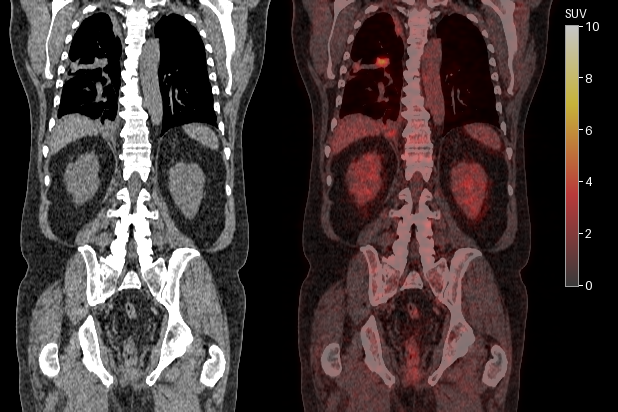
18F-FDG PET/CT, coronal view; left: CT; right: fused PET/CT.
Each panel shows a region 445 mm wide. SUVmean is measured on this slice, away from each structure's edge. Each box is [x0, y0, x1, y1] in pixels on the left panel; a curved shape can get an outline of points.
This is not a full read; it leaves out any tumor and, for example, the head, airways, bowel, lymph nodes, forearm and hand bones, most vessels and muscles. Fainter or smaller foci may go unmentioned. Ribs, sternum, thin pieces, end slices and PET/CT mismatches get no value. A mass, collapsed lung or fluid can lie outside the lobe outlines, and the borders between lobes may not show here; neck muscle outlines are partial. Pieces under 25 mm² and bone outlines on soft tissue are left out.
The plane lies in the back part of the trunk.
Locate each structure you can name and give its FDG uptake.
On this slice:
Left kidney: [168, 161, 204, 218]; SUVmean about 2.2
Right kidney: [64, 154, 98, 203]; SUVmean about 2.2
Liver: [49, 114, 97, 153]; SUVmean about 1.8
Left lower lobe: [158, 54, 216, 134]; SUVmean about 0.6
Right lower lobe: [57, 64, 119, 124]; SUVmean about 0.8
Left upper lobe: [154, 15, 206, 70]; SUVmean about 0.5
Right upper lobe: [67, 13, 120, 78]; SUVmean about 0.6
Spleen: [183, 124, 218, 149]; SUVmean about 1.6
Aorta: [139, 39, 162, 126]; SUVmean about 1.5
Left deep back muscles: [154, 234, 161, 241]
Right deep back muscles: [102, 234, 108, 242]
Right gluteus maximus: [32, 283, 56, 342] and [46, 401, 52, 411]; SUVmean about 0.7
Left gluteus medius: [182, 258, 223, 342]; SUVmean about 0.7
Right gluteus medius: [64, 253, 84, 315] and [43, 316, 58, 340]; SUVmean about 0.6
Left gluteus minimus: [190, 320, 201, 336]
Right psoas: [114, 178, 117, 186]
Left ilium, acetabulum and ischium: outline 180,247 181,249 182,247 197,249 199,253 188,262 178,279 178,314 189,328 192,340 185,346 183,353 168,362 161,369 153,383 149,385 146,383 146,376 159,364 163,339 168,325 169,313 165,305 160,302 163,288 166,284 166,272 170,258 174,251; SUVmean about 1.0
Right hip bone: [78, 315, 112, 387]; SUVmean about 1.1
Right ilium: [78, 245, 101, 306]; SUVmean about 1.4
Sacrum: [140, 258, 165, 301] and [98, 257, 122, 301] and [118, 270, 140, 289]; SUVmean about 1.3
Left femur: [200, 345, 224, 387]; SUVmean about 0.8
Right femur: [39, 343, 58, 375]; SUVmean about 0.7
Left humerus: [227, 0, 232, 1]
Left scapula: outline 199,0 226,0 232,4 229,18 234,50 229,60 231,73 229,93 226,93 229,75 226,66 226,47 221,24 211,7 203,5; SUVmean about 0.9
Right scapula: outline 52,0 72,1 58,9 51,24 47,39 48,68 51,76 47,78 45,74 46,39 52,20; SUVmean about 0.9
Vertebrae (parts of 17 levels): [118, 0, 131, 5] and [144, 0, 164, 6] and [126, 11, 147, 25] and [127, 26, 145, 38] and [125, 39, 143, 51] and [126, 51, 139, 63] and [121, 62, 136, 78] and [121, 75, 136, 91] and [119, 90, 140, 102] and [120, 101, 145, 115] and [120, 114, 147, 132] and [120, 131, 150, 145] and [123, 150, 150, 166] and [123, 167, 148, 181] and [118, 187, 128, 214] and [137, 189, 150, 214] and outline 122,204 124,204 124,217 127,217 129,213 130,215 136,213 139,217 142,204 148,212 155,210 157,216 156,218 143,217 142,233 138,233 134,223 130,222 123,235 121,235 121,217 118,214 117,216 108,216 107,212 108,210 117,210 and [115, 221, 127, 252] and [134, 221, 150, 248] and [137, 238, 152, 257] and [110, 242, 125, 259]; SUVmean about 1.6
Right ribs: [84, 6, 93, 12] and [116, 7, 125, 14] and [73, 21, 77, 27] and [66, 36, 70, 42] and [62, 52, 66, 59] and [58, 66, 63, 74] and [57, 81, 61, 87] and [54, 96, 58, 106] and [49, 120, 53, 128] and [43, 146, 47, 156] and [45, 176, 48, 183]
Left ribs: [149, 11, 156, 18] and [185, 15, 194, 21] and [200, 30, 204, 36] and [205, 45, 210, 51] and [208, 58, 212, 66] and [210, 73, 215, 80] and [212, 86, 217, 95] and [214, 103, 218, 113] and [219, 122, 223, 132] and [225, 148, 228, 158] and [226, 185, 229, 194]
Focal uptake in the right lung field, in or next to the right upper lobe, at [94, 58, 105, 66]: peak SUV 5.3 in this picture.